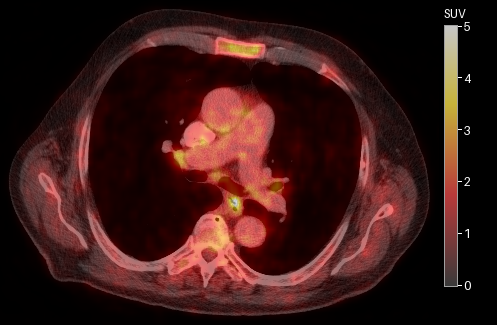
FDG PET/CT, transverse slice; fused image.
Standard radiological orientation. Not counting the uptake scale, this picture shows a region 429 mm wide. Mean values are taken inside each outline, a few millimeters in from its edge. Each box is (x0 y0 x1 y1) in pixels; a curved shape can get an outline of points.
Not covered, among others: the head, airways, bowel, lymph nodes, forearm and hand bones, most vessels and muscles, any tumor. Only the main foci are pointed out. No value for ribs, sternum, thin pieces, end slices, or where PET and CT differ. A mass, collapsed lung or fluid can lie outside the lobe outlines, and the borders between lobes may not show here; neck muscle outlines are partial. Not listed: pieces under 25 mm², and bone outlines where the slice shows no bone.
The slice passes through the chest.
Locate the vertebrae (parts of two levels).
At (199 215 228 245) and outline 197,243 218,246 227,260 225,263 235,269 241,279 234,279 225,270 224,263 205,267 196,262 179,273 169,273 172,264 194,253 and (200 266 213 285).
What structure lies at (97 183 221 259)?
Right lower lobe, SUVmean about 0.4.
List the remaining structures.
Left deep back muscles: (211 272 248 296); SUVmean about 1.1
Right ribs: (79 118 88 185) and outline 88,212 114,247 132,260 143,263 161,260 181,248 189,238 192,247 162,270 123,267 103,250 92,231
Left scapula: outline 385,204 391,205 391,213 373,222 362,250 333,273 334,268 344,258 352,255 359,248 371,220
Pulmonary artery: outline 260,101 271,107 275,120 259,157 259,173 269,191 284,197 285,206 279,211 271,210 246,188 236,157 204,168 191,165 185,159 186,152 191,149 207,146 230,132; SUVmean about 1.8
Left lower lobe: (242 201 335 274); SUVmean about 0.6
Aorta: (202 89 241 131) and (234 215 265 247); SUVmean about 1.8
Right upper lobe: (89 46 250 199); SUVmean about 0.4
Sternum: (216 37 265 57)
Right scapula: outline 40,173 44,173 52,181 60,198 59,208 62,217 81,235 85,245 61,220 57,199 41,185 38,177
Right deep back muscles: (162 269 199 290); SUVmean about 1.2
Left upper lobe: (254 63 361 227); SUVmean about 0.4
Left ribs: (317 64 347 90) and (359 138 367 185) and outline 345,223 338,245 321,267 291,285 252,283 243,277 227,255 232,245 235,254 252,270 273,277 288,275 315,260
A focus of increased uptake lies in the chest, left of the midline, at (230 198 238 208); peak over SUV 5, where the scale ends.